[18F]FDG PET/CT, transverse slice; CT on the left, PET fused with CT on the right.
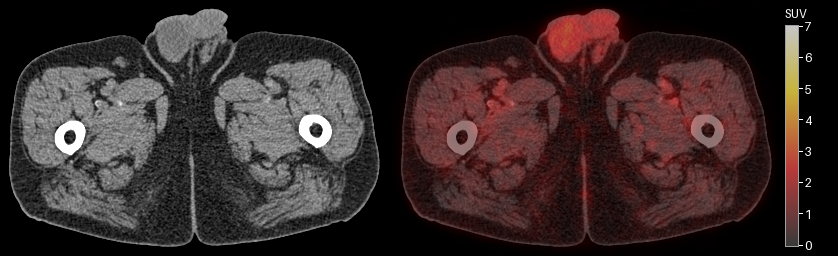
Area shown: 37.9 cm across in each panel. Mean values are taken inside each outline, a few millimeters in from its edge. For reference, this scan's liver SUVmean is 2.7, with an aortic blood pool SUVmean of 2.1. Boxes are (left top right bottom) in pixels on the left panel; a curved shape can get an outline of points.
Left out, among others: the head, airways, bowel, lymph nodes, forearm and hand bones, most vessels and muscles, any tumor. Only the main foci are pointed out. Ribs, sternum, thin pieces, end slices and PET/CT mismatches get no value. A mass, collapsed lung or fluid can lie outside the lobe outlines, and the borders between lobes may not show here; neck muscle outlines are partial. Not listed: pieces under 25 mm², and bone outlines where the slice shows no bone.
Level of the upper thighs, below the pelvic bones.
Left gluteus maximus (272 164 332 214): mean SUV 0.7. The right gluteus maximus is at (49 174 121 219), mean SUV 0.6. Left femur (299 114 331 147): mean SUV 0.7. The right femur is at (55 121 84 154), mean SUV 0.7.